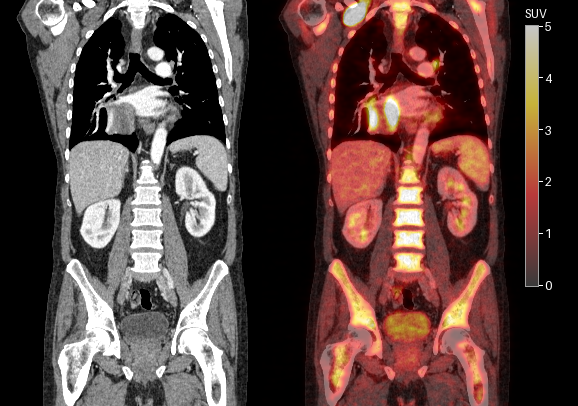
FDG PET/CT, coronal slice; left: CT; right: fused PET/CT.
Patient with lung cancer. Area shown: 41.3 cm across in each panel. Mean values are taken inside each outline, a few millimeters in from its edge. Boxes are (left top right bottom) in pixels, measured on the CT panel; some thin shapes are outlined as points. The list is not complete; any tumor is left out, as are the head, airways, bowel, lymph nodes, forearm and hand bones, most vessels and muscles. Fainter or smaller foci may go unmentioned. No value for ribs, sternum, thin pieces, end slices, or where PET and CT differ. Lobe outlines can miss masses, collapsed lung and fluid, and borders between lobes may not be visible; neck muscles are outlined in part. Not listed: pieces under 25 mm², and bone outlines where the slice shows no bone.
The plane lies in the middle of the trunk.
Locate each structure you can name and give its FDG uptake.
The left adrenal gland is at (170 164 173 168). Right adrenal gland at (123 162 127 180). Urinary bladder (121 313 167 339): peak SUV 3.6 in this picture. Left kidney, (175 166 214 236), SUVmean 2.0. Right kidney (80 199 120 247): SUVmean 2.1. Liver, (69 140 128 213), SUVmean 1.9. Left lower lobe, (167 87 224 144), SUVmean 0.5. The right lower lobe is at (69 92 136 150), SUVmean 0.5. The left upper lobe is at (154 13 214 92), SUVmean 0.4. The right upper lobe is at (74 17 123 93), SUVmean 0.5. Spleen (170 136 227 190): SUVmean 2.5. The left atrium is at (128 89 161 114), SUVmean 1.6. Aorta (151 123 166 163) and (147 47 162 60): SUVmean 1.7. Left iliac artery at (163 269 173 286). Left iliac vein (156 274 176 305): SUVmean 1.3. Right iliac vein (118 269 131 303): SUVmean 1.2. The pulmonary artery is at (156 62 171 78), SUVmean 1.7. Left gluteus medius (219 276 234 340): SUVmean 0.9. The right gluteus medius is at (55 274 73 343), SUVmean 0.9. The left gluteus minimus is at (207 292 222 342), SUVmean 1.0. Right gluteus minimus, (66 285 87 340), SUVmean 1.0. The left iliopsoas is at outline 163,196 166,196 169,202 171,214 183,246 187,284 192,284 194,280 209,271 206,283 197,295 185,304 181,301 165,259 165,245 163,244 165,224 162,219 163,205 165,204 162,199, SUVmean 0.8. The right iliopsoas is at outline 129,197 128,206 131,219 127,258 120,279 113,290 109,303 107,303 88,281 87,273 101,282 106,282 109,278 109,252 120,223 123,205, SUVmean 0.7. The left ilium and acetabulum are at outline 218,259 226,265 227,272 217,282 209,296 207,310 204,315 207,329 204,331 190,329 180,335 176,343 181,351 177,350 172,354 171,344 182,309 198,295 207,283 213,264, SUVmean 3.1. Left inferior pubic (ischiopubic) ramus: (156 365 164 376). The right ilium and acetabulum are at outline 73,258 79,262 87,281 111,310 119,341 119,358 105,352 112,340 109,336 101,331 88,331 86,328 88,306 85,295 74,277 66,269, SUVmean 3.0. Right inferior pubic (ischiopubic) ramus and ischium: (123 366 132 378). The right clavicle is at (82 0 94 6). Left femur, (179 328 225 405), SUVmean 1.6. Right femur, (58 328 109 405), SUVmean 1.8. The right humerus is at (35 0 64 26), SUVmean 0.7. The left scapula is at outline 204,0 222,1 223,25 231,59 230,80 226,73 220,36, SUVmean 2.4. Right scapula (50 13 66 35) and (73 2 80 10): SUVmean 2.5. Vertebrae (parts of 7 levels), (127 0 148 10) and (131 12 145 23) and (137 166 155 182) and (131 187 160 203) and (131 209 162 224) and (130 230 162 248) and (132 252 160 270), SUVmean 4.8 outside the focus. Right ribs: (119 1 123 5) and (104 7 115 19) and (86 30 92 36) and (76 47 80 55) and (71 63 75 71) and (69 78 72 86) and (67 93 71 103) and (67 109 71 118) and (66 127 69 136) and (65 149 68 159) and (65 174 68 181) and (66 199 70 204). The left ribs are at (151 0 172 10) and (187 21 195 27) and (201 34 206 40) and (208 49 212 57) and (213 65 216 71) and (217 78 220 86) and (218 96 223 105) and (223 114 227 124) and (226 138 228 148) and (228 164 230 172) and (227 196 230 202).
A focus of increased uptake lies in the chest, right of the midline, next to the right clavicle and a right rib, at (81 0 108 26); peak above SUV 5, the top of the scale. A focus of increased uptake lies in the chest, right of the midline, at (121 107 135 130); peak above SUV 5, the top of the scale. There is a focus of increased uptake in the chest, right of the midline (peak above SUV 5, the top of the scale), at (102 96 117 130). Focal uptake in the spine, at (140 4 143 8): peak SUV 4.3 in this picture. A focus of increased uptake lies in the chest, left of the midline, next to the left upper lobe and the pulmonary artery, at (171 59 176 68); peak SUV 4.1 in this picture. There is a focus of increased uptake in the lower neck or upper chest, near the midline, next to the spine (peak SUV 3.3 in this picture), at (133 24 142 33). At the edge of a vertebra, degenerative change or muscle can take up FDG; infection, inflammation or a tumor can look the same.